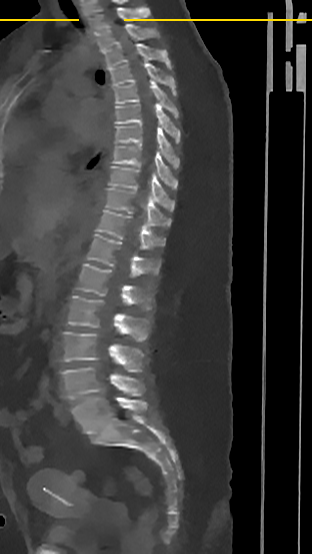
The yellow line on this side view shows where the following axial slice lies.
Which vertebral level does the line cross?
The slice is at T1.
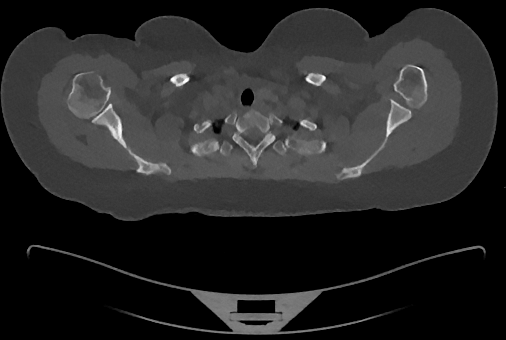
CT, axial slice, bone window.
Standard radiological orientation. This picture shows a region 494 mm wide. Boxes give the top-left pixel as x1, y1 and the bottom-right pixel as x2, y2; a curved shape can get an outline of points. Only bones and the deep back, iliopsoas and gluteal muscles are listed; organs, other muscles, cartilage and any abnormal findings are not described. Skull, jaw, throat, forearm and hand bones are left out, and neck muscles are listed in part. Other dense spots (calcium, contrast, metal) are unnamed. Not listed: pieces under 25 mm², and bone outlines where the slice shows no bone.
Labeled structures:
T1: x1=236 y1=113 x2=269 y2=132 and outline 233,136 243,139 253,150 262,141 271,141 271,143 265,146 256,158 255,156 250,156 235,143
Part of T2: x1=264 y1=134 x2=286 y2=153 and x1=219 y1=142 x2=232 y2=155
Left rib 1: x1=298 y1=120 x2=316 y2=130 and x1=270 y1=114 x2=280 y2=122
Left rib 2: x1=283 y1=138 x2=323 y2=155
Right rib 1: x1=195 y1=122 x2=213 y2=133 and x1=226 y1=112 x2=236 y2=123
Right rib 2: x1=194 y1=141 x2=221 y2=155
Left clavicle: x1=304 y1=71 x2=324 y2=84
Right clavicle: x1=172 y1=71 x2=191 y2=86
Left humerus: x1=394 y1=64 x2=427 y2=107
Right humerus: x1=67 y1=71 x2=109 y2=118
Left scapula: outline 393,99 410,108 409,120 390,134 383,149 360,175 342,180 339,174 344,168 363,164 384,143
Right scapula: outline 107,102 111,102 120,119 123,140 129,149 144,161 165,164 169,168 168,175 147,175 138,170 107,128 90,120
Left paraspinal muscles: x1=260 y1=151 x2=288 y2=175
Right paraspinal muscles: x1=221 y1=148 x2=248 y2=173